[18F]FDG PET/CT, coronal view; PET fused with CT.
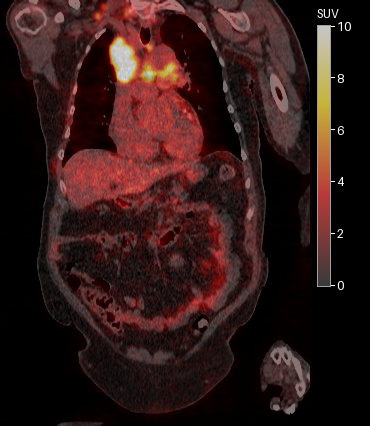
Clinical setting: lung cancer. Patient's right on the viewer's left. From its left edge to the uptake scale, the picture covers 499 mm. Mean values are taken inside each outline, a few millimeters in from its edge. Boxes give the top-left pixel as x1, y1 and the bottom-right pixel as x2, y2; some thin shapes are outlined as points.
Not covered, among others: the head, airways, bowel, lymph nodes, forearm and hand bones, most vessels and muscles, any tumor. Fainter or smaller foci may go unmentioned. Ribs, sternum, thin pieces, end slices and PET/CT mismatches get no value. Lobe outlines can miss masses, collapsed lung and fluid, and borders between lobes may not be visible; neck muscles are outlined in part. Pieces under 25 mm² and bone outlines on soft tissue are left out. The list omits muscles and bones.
The plane lies in the middle of the trunk.
Outlined structures:
- Liver: x1=63 y1=148 x2=190 y2=207; SUVmean 2.6
- Left lower lobe: x1=200 y1=131 x2=240 y2=159; SUVmean 0.3
- Right lower lobe: outline 89,137 94,139 109,137 111,142 114,143 114,151 107,147 93,147 92,145 80,147 63,162 65,148 68,143 78,143; SUVmean 0.5
- Right middle lobe: x1=69 y1=101 x2=111 y2=142; SUVmean 0.7
- Left upper lobe: x1=160 y1=15 x2=234 y2=136; SUVmean 0.7
- Right upper lobe: x1=74 y1=32 x2=114 y2=113; SUVmean 0.7
- Pancreas: x1=169 y1=184 x2=187 y2=202 and x1=138 y1=197 x2=153 y2=209; SUVmean 1.3
- Stomach: x1=185 y1=160 x2=207 y2=183 and x1=129 y1=201 x2=137 y2=205; SUVmean 2.0
- Myocardium: x1=164 y1=114 x2=201 y2=157; SUVmean 2.8
- Left atrium: x1=139 y1=99 x2=180 y2=138; SUVmean 2.8
- Right atrium: x1=112 y1=113 x2=154 y2=159; SUVmean 2.4
- Left ventricle: x1=166 y1=118 x2=190 y2=147; SUVmean 2.5
- Aorta: x1=152 y1=45 x2=172 y2=63; SUVmean 2.6
- Pulmonary artery: x1=130 y1=66 x2=176 y2=98; SUVmean 2.8 away from the focus
An area of increased uptake lies in the chest, right of the midline, next to the right upper lobe and the pulmonary artery, covering x1=108 y1=36 x2=184 y2=87; peak above SUV 10, the top of the scale. There is a focus of increased uptake in the lower neck or upper chest, right of the midline (peak SUV 5.5 in this picture), at x1=94 y1=11 x2=101 y2=20. Focal uptake in the lower neck, right of the midline, next to the spine, at x1=124 y1=6 x2=132 y2=18: peak SUV 4.7 in this picture. There is a focus of increased uptake in the lower neck, right of the midline (peak SUV 4.6 in this picture), at x1=101 y1=4 x2=106 y2=10. There is a focus of increased uptake in the pulmonary artery (peak SUV 4.1 in this picture), at x1=157 y1=84 x2=168 y2=87.